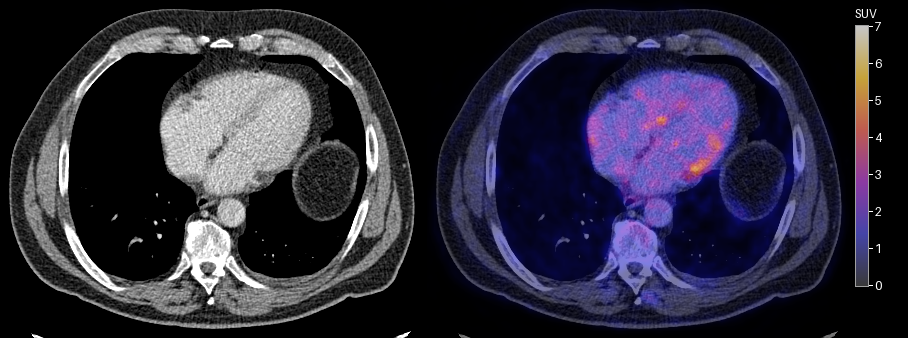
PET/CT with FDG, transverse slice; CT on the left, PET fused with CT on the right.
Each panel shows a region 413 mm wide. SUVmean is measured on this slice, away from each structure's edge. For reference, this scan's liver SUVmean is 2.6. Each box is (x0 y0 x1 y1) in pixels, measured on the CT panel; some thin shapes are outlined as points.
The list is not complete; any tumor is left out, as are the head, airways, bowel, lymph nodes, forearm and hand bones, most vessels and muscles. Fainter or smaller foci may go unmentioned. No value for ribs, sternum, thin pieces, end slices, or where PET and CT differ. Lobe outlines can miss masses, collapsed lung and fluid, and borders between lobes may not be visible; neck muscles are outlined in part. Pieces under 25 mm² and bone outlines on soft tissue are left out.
The slice passes through the chest.
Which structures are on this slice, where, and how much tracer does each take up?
[{"structure": "left lower lobe", "location": "(239 154 366 280)", "uptake": "SUVmean 0.5, well below the liver"}, {"structure": "right lower lobe", "location": "(68 152 197 280)", "uptake": "SUVmean 0.5, well below the liver"}, {"structure": "right middle lobe", "location": "(70 53 200 160)", "uptake": "SUVmean 0.3, well below the liver"}, {"structure": "left upper lobe", "location": "outline 272,55 311,58 349,90 363,126 364,153 356,153 338,139 322,140 322,135 335,123 335,115 330,84 321,73 308,63 268,59", "uptake": "SUVmean 0.4, well below the liver"}, {"structure": "myocardium", "location": "outline 284,80 297,81 311,95 314,107 311,128 297,156 286,168 271,179 255,180 252,175 277,160 301,126 305,114 301,92 297,88 281,89 264,104 251,125 235,136 226,148 224,132 253,98", "uptake": "SUVmean 2.5, similar to the liver"}, {"structure": "left atrium", "location": "(204 150 251 191)", "uptake": "SUVmean 1.9, below the liver"}, {"structure": "right atrium", "location": "(159 101 218 176)", "uptake": "SUVmean 1.9, below the liver"}, {"structure": "left ventricle", "location": "(227 89 304 174)", "uptake": "SUVmean 2.0, below the liver"}, {"structure": "right ventricle", "location": "(192 69 284 136)", "uptake": "SUVmean 1.9, below the liver"}, {"structure": "aorta", "location": "(218 198 244 226)", "uptake": "SUVmean 1.8, below the liver"}, {"structure": "left deep back muscles", "location": "(215 283 266 308)", "uptake": "SUVmean 0.8"}, {"structure": "right deep back muscles", "location": "(150 281 201 305)", "uptake": "SUVmean 0.7"}, {"structure": "vertebrae (parts of two levels)", "location": "(187 221 229 274) and (195 275 217 293)", "uptake": "SUVmean 2.0"}, {"structure": "right ribs", "location": "outline 99,64 104,68 103,71 87,87 86,91 81,91 76,97 76,90 82,81 and (59 144 67 196) and outline 67,227 72,230 87,257 111,283 123,287 123,290 113,290 88,273 71,248 and (170 254 189 278)"}, {"structure": "left ribs", "location": "(338 66 351 83) and (365 127 377 171) and outline 364,201 366,201 366,213 363,222 354,242 342,257 350,243 347,237 353,221 and outline 230,256 241,271 261,286 250,285 242,281 228,269 226,263"}]